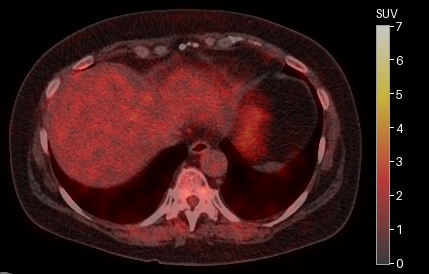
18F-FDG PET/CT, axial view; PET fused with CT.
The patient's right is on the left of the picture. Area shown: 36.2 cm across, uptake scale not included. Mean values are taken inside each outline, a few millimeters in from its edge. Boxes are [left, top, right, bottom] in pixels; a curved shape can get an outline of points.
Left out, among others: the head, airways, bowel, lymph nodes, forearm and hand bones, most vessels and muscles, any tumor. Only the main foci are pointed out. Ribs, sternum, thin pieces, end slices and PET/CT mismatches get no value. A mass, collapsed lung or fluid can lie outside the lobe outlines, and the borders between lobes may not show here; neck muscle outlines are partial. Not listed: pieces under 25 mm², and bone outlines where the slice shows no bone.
Level of the lung bases and upper abdomen.
[{"structure": "liver", "location": "[46, 62, 222, 184]", "uptake": "mean SUV 1.9"}, {"structure": "lower lobe of the left lung", "location": "outline 311,85 319,99 322,124 316,158 305,188 290,205 273,214 259,218 241,217 230,208 221,192 229,168 229,159 221,142 226,139 233,144 258,172 280,172 306,154 317,129 318,107", "uptake": "mean SUV 0.6"}, {"structure": "lower lobe of the right lung", "location": "outline 177,145 185,145 186,155 174,169 156,208 145,217 126,223 107,220 81,208 61,184 52,164 54,159 64,176 89,189 120,189 133,184 164,150", "uptake": "mean SUV 0.6"}, {"structure": "upper lobe of the left lung", "location": "[286, 67, 302, 77]"}, {"structure": "spleen", "location": "[264, 162, 279, 168]"}, {"structure": "stomach with its contents", "location": "[247, 112, 259, 126]"}, {"structure": "aorta", "location": "[200, 150, 228, 177]", "uptake": "mean SUV 1.5"}, {"structure": "IVC", "location": "[160, 127, 180, 146]", "uptake": "mean SUV 1.5"}, {"structure": "left paraspinal muscles", "location": "[197, 218, 248, 240]", "uptake": "mean SUV 1.3"}, {"structure": "right paraspinal muscles", "location": "[135, 216, 186, 243]", "uptake": "mean SUV 1.5"}, {"structure": "vertebrae (parts of two levels)", "location": "[166, 169, 217, 218] and [184, 209, 208, 229]", "uptake": "mean SUV 2.2"}, {"structure": "right ribs", "location": "[73, 56, 91, 69] and [46, 79, 59, 97] and [41, 130, 46, 154] and [60, 189, 89, 218] and [142, 190, 173, 226]"}, {"structure": "left ribs", "location": "[286, 58, 306, 72] and [317, 90, 328, 109] and [318, 138, 323, 163] and [212, 191, 239, 221] and [263, 193, 306, 226]"}]